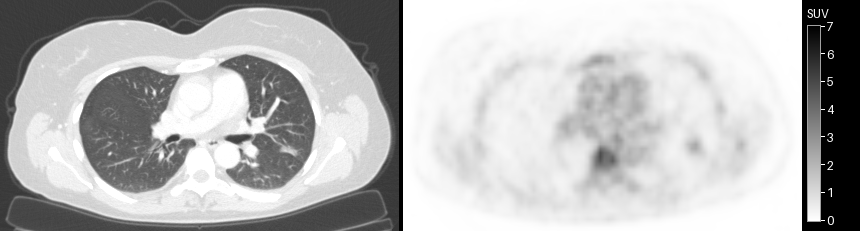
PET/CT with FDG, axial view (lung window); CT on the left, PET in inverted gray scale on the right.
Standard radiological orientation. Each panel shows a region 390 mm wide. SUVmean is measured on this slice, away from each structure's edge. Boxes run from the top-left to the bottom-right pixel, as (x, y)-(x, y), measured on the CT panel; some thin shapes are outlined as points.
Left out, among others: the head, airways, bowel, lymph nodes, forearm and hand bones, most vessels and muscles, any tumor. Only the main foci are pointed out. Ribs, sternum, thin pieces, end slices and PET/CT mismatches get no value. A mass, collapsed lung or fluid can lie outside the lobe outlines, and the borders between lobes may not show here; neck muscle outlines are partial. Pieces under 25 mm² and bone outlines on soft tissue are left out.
Chest.
The lower lobe of the left lung is at (227, 150)-(304, 190), mean SUV 0.7. The lower lobe of the right lung is at (79, 119)-(195, 193), mean SUV 0.5. Middle lobe of the right lung at (99, 97)-(160, 133). Upper lobe of the left lung, (221, 54)-(315, 161), mean SUV 0.5. Upper lobe of the right lung, (79, 67)-(178, 126), mean SUV 0.5. The aorta is at (179, 82)-(210, 110) and (214, 143)-(238, 167), mean SUV 1.9. Pulmonary artery outline (221, 74) (235, 74) (240, 77) (243, 87) (241, 101) (232, 115) (200, 133) (161, 135) (157, 132) (162, 123) (181, 122) (204, 113) (213, 99) (214, 77) and (247, 145)-(256, 155): mean SUV 1.9. Left paraspinal muscles, (205, 191)-(235, 207), mean SUV 0.8. The right paraspinal muscles are at (164, 191)-(198, 209), mean SUV 0.8. The left scapula is at (305, 137)-(344, 182). Right scapula: (49, 147)-(91, 186). Sternum: (178, 58)-(211, 71). The vertebra is at outline (197, 148) (207, 151) (212, 159) (213, 176) (229, 185) (232, 195) (218, 189) (207, 190) (203, 195) (192, 189) (182, 189) (176, 195) (171, 193) (173, 188) (188, 179) (197, 184) (210, 179) (210, 174) (204, 169) (187, 172) (188, 157), mean SUV 3.5. Right ribs: (97, 68)-(118, 81) and (73, 103)-(81, 121) and (74, 140)-(83, 159) and (94, 177)-(135, 203). The left ribs are at (279, 62)-(301, 79) and (311, 100)-(320, 122) and (304, 150)-(315, 173) and outline (229, 183) (250, 193) (280, 195) (272, 201) (248, 198) (235, 192).